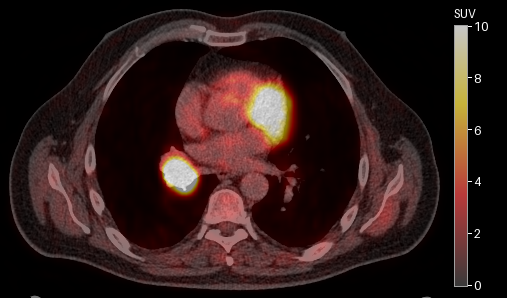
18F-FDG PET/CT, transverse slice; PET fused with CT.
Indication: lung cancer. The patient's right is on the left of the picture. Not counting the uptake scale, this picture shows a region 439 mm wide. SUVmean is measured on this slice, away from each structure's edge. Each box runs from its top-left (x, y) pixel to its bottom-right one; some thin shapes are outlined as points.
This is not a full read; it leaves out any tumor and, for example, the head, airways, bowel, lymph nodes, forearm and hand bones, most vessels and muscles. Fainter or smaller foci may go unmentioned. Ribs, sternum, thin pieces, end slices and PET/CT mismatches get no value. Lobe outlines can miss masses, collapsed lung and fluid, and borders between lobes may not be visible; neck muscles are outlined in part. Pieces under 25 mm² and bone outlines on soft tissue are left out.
Chest.
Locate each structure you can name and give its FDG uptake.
The lower lobe of the left lung is at (253, 138) to (358, 246), mean SUV 0.6. The lower lobe of the right lung is at (99, 162) to (216, 249), mean SUV 0.5. The middle lobe of the right lung is at outline (196, 45) (206, 47) (206, 52) (193, 62) (172, 104) (172, 117) (181, 146) (178, 149) (170, 147) (160, 155) (158, 167) (117, 160) (111, 141) (123, 133) (132, 132) (142, 120) (151, 78) (170, 59), mean SUV 0.5. Upper lobe of the left lung outline (276, 38) (296, 42) (326, 65) (346, 96) (358, 137) (331, 144) (290, 163) (270, 158) (287, 148) (296, 135) (297, 96) (282, 73) (270, 64) (231, 57) (220, 50): mean SUV 0.4. Upper lobe of the right lung, outline (173, 42) (196, 44) (170, 58) (150, 78) (141, 120) (132, 131) (116, 135) (110, 141) (113, 157) (118, 161) (97, 166) (97, 128) (114, 88) (143, 56) (160, 45), mean SUV 0.4. The heart muscle is at (245, 84) to (289, 132), above the display maximum of SUV 10. The left atrium is at (204, 127) to (266, 167), mean SUV 2.2. Right atrium, (173, 84) to (203, 134), mean SUV 2.0. Right ventricle (210, 64) to (266, 101): mean SUV 2.8. Aorta, (204, 96) to (243, 129) and (240, 173) to (267, 200), mean SUV 1.9. The left paraspinal muscles are at (234, 242) to (270, 266), mean SUV 1.1. Right paraspinal muscles, (184, 242) to (223, 266), mean SUV 1.2. Left scapula at outline (400, 166) (403, 174) (401, 186) (386, 199) (379, 214) (362, 229) (365, 223) (378, 212) (386, 189). Right scapula at outline (51, 164) (58, 173) (74, 216) (88, 229) (87, 232) (71, 216) (64, 195) (50, 184) (48, 170). Sternum at (205, 30) to (245, 45). The vertebrae (parts of two levels) are at (206, 190) to (245, 223) and (205, 233) to (247, 251) and (226, 256) to (231, 265), mean SUV 2.3. Right ribs: outline (136, 48) (138, 48) (138, 54) (142, 55) (141, 57) (127, 68) (106, 100) (103, 100) (103, 93) (107, 89) (108, 82) (136, 53) and (85, 145) to (95, 174) and (90, 190) to (104, 214) and (196, 219) to (208, 237) and outline (107, 229) (115, 230) (126, 239) (129, 244) (129, 251) (142, 260) (117, 248) (108, 235). Left ribs at outline (316, 51) (344, 76) (349, 84) (352, 103) (336, 76) (317, 55) and (359, 156) to (367, 187) and (341, 207) to (356, 232) and (243, 217) to (257, 238) and (296, 242) to (330, 260).
Focal uptake in the right lung field, in or next to the lower lobe of the right lung, at (160, 152) to (200, 195): peak above the display maximum of SUV 10.